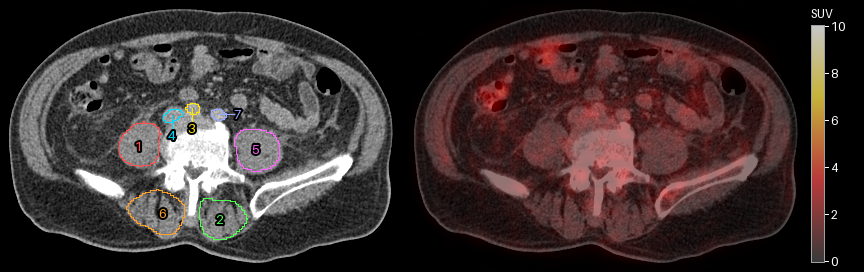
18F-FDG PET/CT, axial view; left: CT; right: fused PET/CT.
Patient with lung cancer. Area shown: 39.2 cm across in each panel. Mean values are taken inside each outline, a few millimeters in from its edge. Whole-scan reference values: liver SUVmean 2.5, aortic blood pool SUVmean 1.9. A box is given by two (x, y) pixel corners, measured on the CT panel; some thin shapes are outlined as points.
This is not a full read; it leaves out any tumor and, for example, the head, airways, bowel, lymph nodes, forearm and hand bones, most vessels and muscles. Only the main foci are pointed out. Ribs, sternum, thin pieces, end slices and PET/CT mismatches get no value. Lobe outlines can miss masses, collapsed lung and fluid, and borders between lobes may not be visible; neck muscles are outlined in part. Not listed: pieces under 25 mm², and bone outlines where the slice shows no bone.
Lower abdomen, at the iliac crests.
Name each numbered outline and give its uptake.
1: right psoas muscle, mean SUV 1.3
2: left paraspinal muscles, mean SUV 1.0
3: right common iliac artery
4: right common iliac vein
5: left psoas muscle, mean SUV 1.2
6: right paraspinal muscles, mean SUV 1.0
7: left common iliac artery
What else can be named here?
Left common iliac vein: (190, 115)-(202, 119)
Left gluteus medius: (270, 184)-(332, 214); mean SUV 0.7
Left iliac bone: outline (347, 152) (352, 163) (339, 179) (320, 180) (287, 192) (258, 217) (253, 217) (250, 203) (263, 184) (296, 177); mean SUV 1.5
Right iliac bone: (76, 169)-(124, 197); mean SUV 1.3
Vertebrae (parts of two levels): outline (216, 123) (222, 124) (227, 132) (227, 165) (242, 175) (242, 180) (223, 180) (216, 185) (199, 180) (196, 183) (195, 211) (190, 214) (188, 178) (196, 180) (208, 171) (208, 167) (183, 163) (182, 176) (177, 177) (170, 188) (165, 186) (164, 172) (155, 176) (151, 173) (173, 160) (168, 156) (171, 141) (193, 130) (215, 130) and (173, 178)-(182, 189) and (203, 181)-(209, 191); mean SUV 2.0